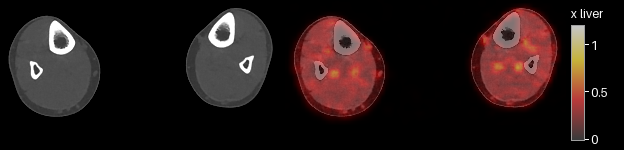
[18F]FDG PET/CT, axial view (bone window); CT on the left, PET fused with CT on the right.
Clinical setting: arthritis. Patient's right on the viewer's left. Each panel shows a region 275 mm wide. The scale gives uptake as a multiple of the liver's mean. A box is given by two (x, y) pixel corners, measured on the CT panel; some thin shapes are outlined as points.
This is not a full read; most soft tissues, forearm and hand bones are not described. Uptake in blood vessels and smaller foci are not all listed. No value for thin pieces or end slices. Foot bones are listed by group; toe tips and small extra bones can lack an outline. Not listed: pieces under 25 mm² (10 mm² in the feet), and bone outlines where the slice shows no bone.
The slice passes through the lower legs.
Left fibula at (239, 55)-(254, 73). Right fibula: (30, 60)-(42, 79). The left tibia is at (208, 11)-(236, 48), mean uptake 0.1 times the liver's. Right tibia (48, 20)-(75, 56): mean uptake 0.1 times the liver's.